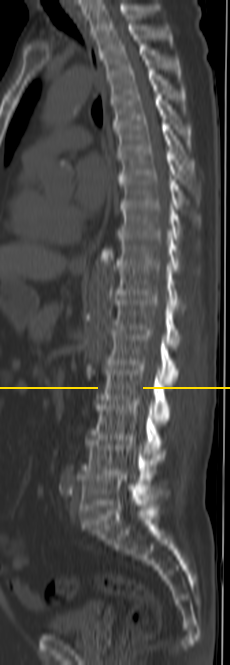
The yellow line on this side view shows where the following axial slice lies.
The line runs through the body of L2.
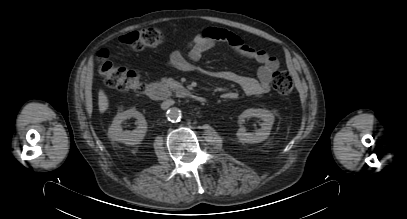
Transverse CT slice, soft-tissue window.
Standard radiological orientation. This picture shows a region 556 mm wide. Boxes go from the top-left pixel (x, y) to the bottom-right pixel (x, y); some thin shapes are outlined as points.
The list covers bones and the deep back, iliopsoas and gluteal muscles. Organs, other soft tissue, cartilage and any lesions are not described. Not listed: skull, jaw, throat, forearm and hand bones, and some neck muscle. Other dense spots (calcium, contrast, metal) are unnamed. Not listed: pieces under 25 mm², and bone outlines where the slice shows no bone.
The L2 vertebra is at (167, 127) to (209, 192). The left rib 11 is at (285, 140) to (293, 151). The left paraspinal muscles are at (202, 160) to (256, 194). The right paraspinal muscles are at (136, 179) to (195, 202). The left psoas muscle is at (203, 126) to (220, 150). Right psoas muscle at (154, 138) to (169, 170).